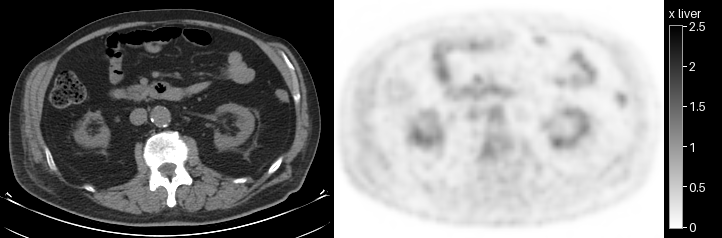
FDG PET/CT, axial slice; CT on the left, PET in inverted gray scale on the right.
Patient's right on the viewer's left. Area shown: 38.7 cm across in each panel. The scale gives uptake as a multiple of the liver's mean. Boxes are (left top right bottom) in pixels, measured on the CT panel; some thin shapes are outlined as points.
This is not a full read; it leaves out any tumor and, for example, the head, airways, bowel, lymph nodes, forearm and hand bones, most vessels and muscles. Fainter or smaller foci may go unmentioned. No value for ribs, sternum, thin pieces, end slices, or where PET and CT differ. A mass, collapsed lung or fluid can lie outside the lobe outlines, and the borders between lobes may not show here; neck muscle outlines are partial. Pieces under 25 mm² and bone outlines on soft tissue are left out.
Abdomen.
[{"structure": "left kidney", "location": "(213 103 254 149)", "uptake": "about 0.9 x liver"}, {"structure": "right kidney", "location": "(72 112 110 148)", "uptake": "about 1.1 x liver"}, {"structure": "pancreas", "location": "(127 85 146 100)"}, {"structure": "aorta", "location": "(150 105 171 126)", "uptake": "about 0.9 x liver"}, {"structure": "IVC", "location": "(130 108 147 125)", "uptake": "about 0.7 x liver"}, {"structure": "left paraspinal muscles", "location": "(178 175 238 209)", "uptake": "about 0.3 x liver"}, {"structure": "right paraspinal muscles", "location": "(102 185 165 211)", "uptake": "about 0.4 x liver"}, {"structure": "left psoas muscle", "location": "(189 141 197 163)"}, {"structure": "right psoas muscle", "location": "(135 146 146 173)"}, {"structure": "vertebrae (parts of two levels)", "location": "(144 133 191 190) and (156 176 184 206)"}, {"structure": "right ribs", "location": "(45 146 54 168) and (84 186 97 192)"}, {"structure": "left ribs", "location": "(294 97 299 107) and (269 158 281 173) and (234 178 246 182)"}]